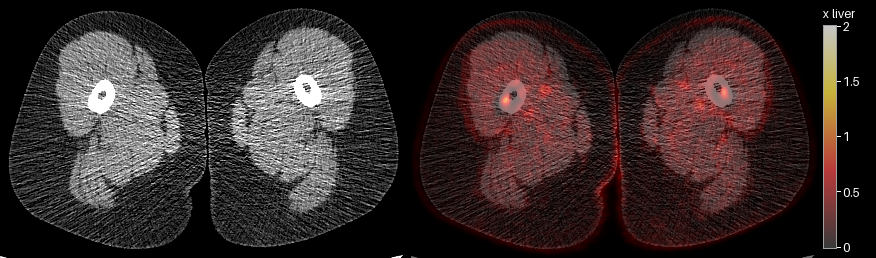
FDG PET/CT, axial view; left: CT; right: fused PET/CT.
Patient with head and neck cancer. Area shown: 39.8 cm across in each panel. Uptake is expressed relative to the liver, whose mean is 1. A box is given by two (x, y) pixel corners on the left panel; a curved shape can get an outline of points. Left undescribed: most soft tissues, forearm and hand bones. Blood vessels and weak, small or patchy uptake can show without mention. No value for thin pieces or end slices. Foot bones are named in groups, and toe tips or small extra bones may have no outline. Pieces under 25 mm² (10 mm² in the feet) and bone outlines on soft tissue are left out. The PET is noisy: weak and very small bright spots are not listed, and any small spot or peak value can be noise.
Thigh level.
[{"structure": "left gluteus maximus", "location": "(320, 157)-(331, 173)"}, {"structure": "right gluteus maximus", "location": "(81, 165)-(108, 201)"}, {"structure": "left femur", "location": "(293, 74)-(321, 107)", "uptake": "about 0.3 x liver"}, {"structure": "right femur", "location": "(88, 79)-(114, 114)", "uptake": "about 0.3 x liver"}]